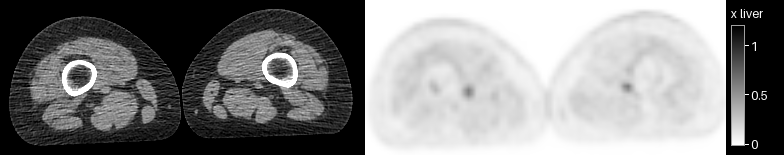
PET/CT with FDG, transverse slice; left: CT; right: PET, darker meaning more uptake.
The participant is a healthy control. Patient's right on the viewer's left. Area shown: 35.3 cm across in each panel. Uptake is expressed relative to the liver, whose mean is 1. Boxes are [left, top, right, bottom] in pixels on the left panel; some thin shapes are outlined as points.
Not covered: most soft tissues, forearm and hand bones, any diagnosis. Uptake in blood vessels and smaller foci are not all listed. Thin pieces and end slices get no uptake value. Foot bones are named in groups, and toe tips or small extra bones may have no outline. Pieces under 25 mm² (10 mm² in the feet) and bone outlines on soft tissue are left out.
The slice passes through the thighs.
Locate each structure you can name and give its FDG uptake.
The left femur is at [262, 53, 297, 87], mean uptake 0.1 times the liver's. Right femur, [62, 60, 96, 96], mean uptake 0.2 times the liver's.